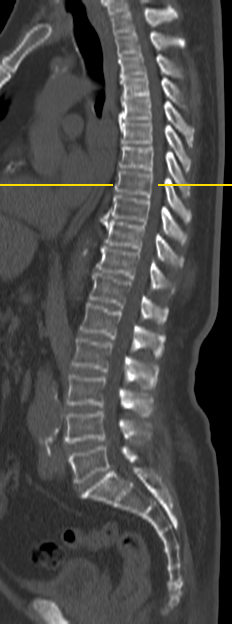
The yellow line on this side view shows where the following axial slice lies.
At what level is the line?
The line crosses the T8 vertebral body.
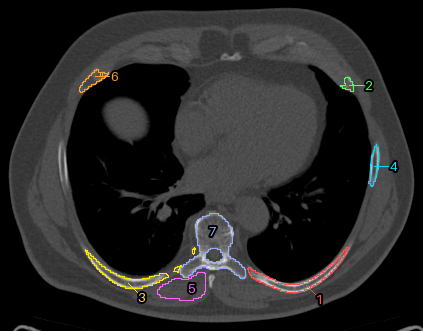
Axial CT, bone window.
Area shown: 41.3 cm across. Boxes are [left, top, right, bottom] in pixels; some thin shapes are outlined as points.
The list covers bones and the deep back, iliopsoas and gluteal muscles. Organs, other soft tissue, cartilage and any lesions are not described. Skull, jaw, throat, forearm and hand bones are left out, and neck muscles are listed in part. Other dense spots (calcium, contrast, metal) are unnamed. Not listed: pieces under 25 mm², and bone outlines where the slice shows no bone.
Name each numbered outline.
1: left 8th rib
2: left 6th rib
3: right 8th rib
4: left 7th rib
5: right deep back muscles
6: right 6th rib
7: T8 vertebra
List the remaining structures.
Part of T7: [209, 273, 213, 285]
Right 7th rib: [59, 142, 67, 194]
Sternum: [222, 54, 236, 59]
Left deep back muscles: [216, 272, 264, 302]